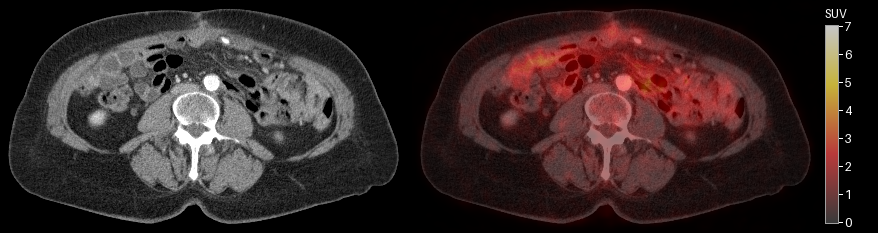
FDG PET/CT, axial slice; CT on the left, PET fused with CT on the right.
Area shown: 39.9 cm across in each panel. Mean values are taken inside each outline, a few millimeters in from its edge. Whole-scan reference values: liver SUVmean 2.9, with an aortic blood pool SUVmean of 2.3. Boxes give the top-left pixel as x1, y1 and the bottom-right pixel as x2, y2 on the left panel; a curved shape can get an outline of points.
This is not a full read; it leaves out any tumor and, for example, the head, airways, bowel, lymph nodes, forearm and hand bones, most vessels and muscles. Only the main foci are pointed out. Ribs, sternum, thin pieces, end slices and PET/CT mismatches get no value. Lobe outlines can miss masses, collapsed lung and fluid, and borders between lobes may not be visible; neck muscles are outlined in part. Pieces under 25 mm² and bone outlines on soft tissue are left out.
Abdomen.
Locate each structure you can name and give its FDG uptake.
[{"structure": "right kidney", "location": "x1=90 y1=111 x2=104 y2=126"}, {"structure": "aorta", "location": "x1=203 y1=74 x2=218 y2=89"}, {"structure": "left paraspinal muscles", "location": "x1=200 y1=147 x2=258 y2=192", "uptake": "mean SUV 0.8"}, {"structure": "right paraspinal muscles", "location": "x1=134 y1=142 x2=189 y2=187", "uptake": "mean SUV 0.8"}, {"structure": "left psoas muscle", "location": "x1=223 y1=99 x2=250 y2=136", "uptake": "mean SUV 0.8"}, {"structure": "right psoas muscle", "location": "x1=139 y1=96 x2=169 y2=132", "uptake": "mean SUV 1.0"}, {"structure": "vertebra", "location": "x1=173 y1=91 x2=224 y2=178", "uptake": "mean SUV 1.6"}]